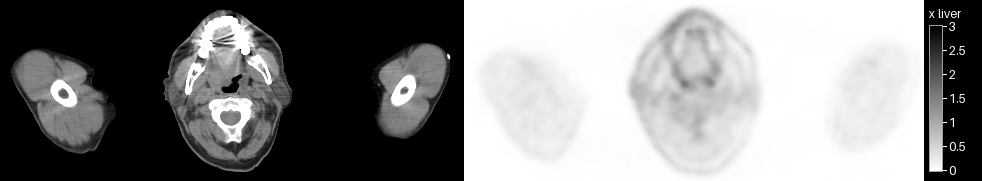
PET/CT with FDG, transverse slice; left: CT; right: PET, darker meaning more uptake.
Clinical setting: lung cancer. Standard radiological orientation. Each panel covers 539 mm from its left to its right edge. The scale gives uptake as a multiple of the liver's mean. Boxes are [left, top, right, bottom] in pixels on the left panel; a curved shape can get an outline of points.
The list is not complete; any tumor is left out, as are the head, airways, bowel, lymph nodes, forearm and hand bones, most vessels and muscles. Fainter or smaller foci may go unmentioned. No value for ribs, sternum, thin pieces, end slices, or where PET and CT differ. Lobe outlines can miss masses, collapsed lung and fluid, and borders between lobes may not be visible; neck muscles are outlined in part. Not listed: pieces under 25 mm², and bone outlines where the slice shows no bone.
Level of the upper cervical spine.
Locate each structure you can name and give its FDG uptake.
Structures:
Left humerus: [392, 74, 415, 104]; mean uptake 0.2 times the liver's
Right humerus: [50, 79, 75, 105]; mean uptake 0.3 times the liver's
Cervical vertebra: [209, 98, 256, 142]; mean uptake 0.7 times the liver's